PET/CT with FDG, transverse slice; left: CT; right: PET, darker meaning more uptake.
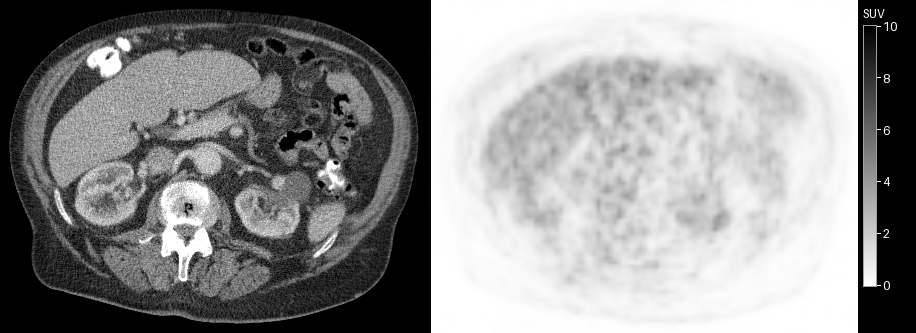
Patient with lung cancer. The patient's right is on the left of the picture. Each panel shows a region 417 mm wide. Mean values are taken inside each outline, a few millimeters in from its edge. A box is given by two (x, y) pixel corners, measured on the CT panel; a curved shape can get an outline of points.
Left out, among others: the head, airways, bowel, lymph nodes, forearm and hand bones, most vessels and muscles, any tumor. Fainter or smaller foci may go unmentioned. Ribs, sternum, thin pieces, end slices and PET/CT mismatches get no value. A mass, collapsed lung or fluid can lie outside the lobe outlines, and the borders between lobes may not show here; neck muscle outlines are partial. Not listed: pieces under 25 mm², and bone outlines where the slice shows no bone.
Abdominal level.
The left kidney is at (235, 175)-(299, 237), SUVmean 2.3. Right kidney, (75, 161)-(136, 225), SUVmean 2.3. The liver is at (48, 50)-(261, 186), SUVmean 2.8. Pancreas: (202, 106)-(231, 128). Spleen: (308, 204)-(344, 240). Stomach (242, 78)-(279, 108): SUVmean 1.9; in or next to it: peak SUV 4.5 in this picture. Aorta, (192, 146)-(221, 174), SUVmean 2.1. Inferior vena cava, (146, 147)-(174, 172), SUVmean 1.9. Portal and splenic vein, (177, 118)-(230, 138), SUVmean 2.0. Left deep back muscles, (192, 249)-(262, 299), SUVmean 0.9. The right deep back muscles are at (108, 244)-(174, 288), SUVmean 1.1. The left psoas is at (220, 204)-(228, 231). Right psoas at (146, 196)-(156, 226). Vertebrae (parts of two levels) (160, 183)-(208, 255) and (195, 229)-(211, 255) and (138, 235)-(154, 243) and (169, 238)-(202, 280): SUVmean 2.0. The right rib is at (55, 190)-(70, 222). The left rib is at (315, 233)-(336, 255).